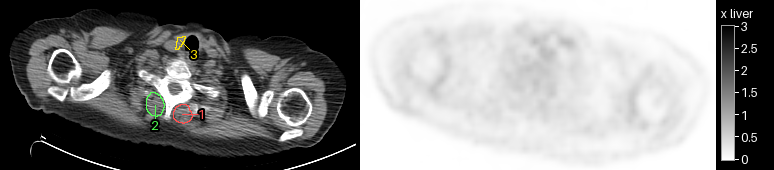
[18F]FDG PET/CT, transverse slice; left: CT; right: PET, darker meaning more uptake.
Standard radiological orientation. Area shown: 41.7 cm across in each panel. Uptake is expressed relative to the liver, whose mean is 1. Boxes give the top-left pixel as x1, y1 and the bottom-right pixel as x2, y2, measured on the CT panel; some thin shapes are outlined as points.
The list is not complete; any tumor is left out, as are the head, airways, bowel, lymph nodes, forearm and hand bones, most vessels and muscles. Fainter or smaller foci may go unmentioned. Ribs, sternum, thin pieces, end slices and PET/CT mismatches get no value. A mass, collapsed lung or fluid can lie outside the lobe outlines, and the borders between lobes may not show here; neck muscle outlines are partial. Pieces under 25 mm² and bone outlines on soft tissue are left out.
Level of the thoracic inlet.
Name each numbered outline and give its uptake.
1: left deep back muscles, mean uptake 0.4 times the liver's
2: right deep back muscles, mean uptake 0.4 times the liver's
3: right thyroid lobe
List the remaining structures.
Left thyroid lobe: x1=200 y1=39 x2=207 y2=47
Left clavicle: x1=243 y1=78 x2=258 y2=113
Right clavicle: x1=71 y1=72 x2=108 y2=98
Left humerus: x1=277 y1=88 x2=311 y2=126; mean uptake 0.2 times the liver's
Right humerus: x1=48 y1=48 x2=79 y2=84; mean uptake 0.2 times the liver's
Left scapula: x1=257 y1=92 x2=272 y2=119 and x1=282 y1=127 x2=301 y2=139
Right scapula: x1=49 y1=83 x2=71 y2=99
Vertebrae (parts of three levels): x1=166 y1=61 x2=194 y2=78 and outline 150,77 186,81 194,93 188,99 176,103 166,119 166,102 158,89 146,81 and x1=189 y1=104 x2=196 y2=112; mean uptake 0.6 times the liver's
Right rib: x1=139 y1=70 x2=154 y2=81
Left ribs: x1=193 y1=82 x2=218 y2=97 and x1=200 y1=104 x2=211 y2=113